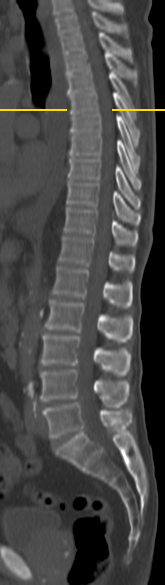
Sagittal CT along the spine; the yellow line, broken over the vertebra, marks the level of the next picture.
The slice is at T6.
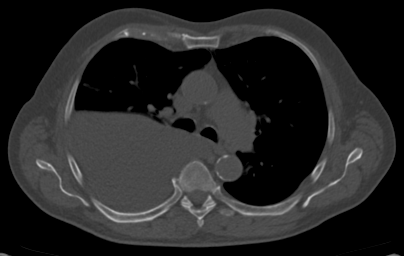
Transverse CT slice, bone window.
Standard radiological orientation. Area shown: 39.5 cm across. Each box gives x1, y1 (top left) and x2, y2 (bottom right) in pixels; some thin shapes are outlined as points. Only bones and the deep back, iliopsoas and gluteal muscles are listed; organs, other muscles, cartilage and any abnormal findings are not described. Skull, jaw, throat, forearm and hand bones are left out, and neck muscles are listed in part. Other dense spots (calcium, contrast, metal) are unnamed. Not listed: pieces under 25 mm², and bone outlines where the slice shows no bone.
Labeled structures:
Part of T5: x1=197 y1=219 x2=202 y2=226
T6: x1=177 y1=161 x2=217 y2=192 and x1=182 y1=202 x2=212 y2=218
Part of T7: x1=203 y1=196 x2=232 y2=214 and x1=182 y1=196 x2=192 y2=204
Left rib 4: x1=273 y1=32 x2=319 y2=72
Left rib 5: x1=328 y1=112 x2=333 y2=144
Left rib 6: x1=311 y1=159 x2=325 y2=183
Left rib 7: outline 216,186 224,197 254,207 279,204 296,196 299,198 282,214 242,214 215,196
Right rib 4: x1=116 y1=28 x2=146 y2=38
Right rib 5: x1=65 y1=81 x2=78 y2=123
Right rib 6: x1=68 y1=156 x2=82 y2=186
Right rib 7: outline 174,187 181,191 180,198 168,210 150,220 111,220 92,200 114,212 136,213 165,202 173,195
Sternum: x1=183 y1=34 x2=219 y2=48
Left scapula: outline 356,148 361,149 361,156 347,167 344,175 335,184 313,196 303,206 309,195 342,175 348,155
Right scapula: outline 38,159 49,163 55,169 61,179 62,187 66,191 80,196 88,205 78,198 64,193 59,186 57,176 50,170 40,168 36,163
Left paraspinal muscles: x1=206 y1=213 x2=244 y2=231
Right paraspinal muscles: x1=157 y1=212 x2=195 y2=232